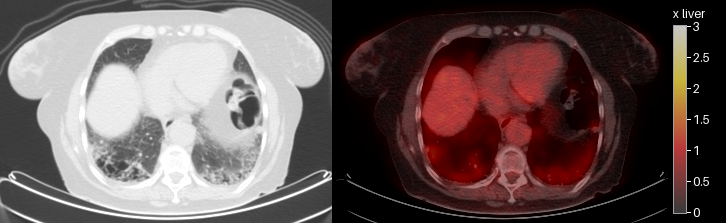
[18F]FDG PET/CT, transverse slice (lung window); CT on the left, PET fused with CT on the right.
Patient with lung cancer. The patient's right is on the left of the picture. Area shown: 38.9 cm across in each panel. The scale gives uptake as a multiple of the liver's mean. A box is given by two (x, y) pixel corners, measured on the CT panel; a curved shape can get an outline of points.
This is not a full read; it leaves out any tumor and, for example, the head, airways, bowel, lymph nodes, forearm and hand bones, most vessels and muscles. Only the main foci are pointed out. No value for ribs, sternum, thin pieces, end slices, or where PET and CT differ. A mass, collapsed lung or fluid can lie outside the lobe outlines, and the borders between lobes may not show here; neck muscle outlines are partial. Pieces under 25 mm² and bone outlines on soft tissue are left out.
Level of the lung bases and upper abdomen.
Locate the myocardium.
Outline (207, 43) (216, 43) (225, 50) (228, 57) (227, 68) (207, 100) (190, 104) (177, 95) (173, 81) (190, 57).
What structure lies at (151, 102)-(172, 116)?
Inferior vena cava.
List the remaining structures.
Right atrium: (141, 73)-(169, 112); mean uptake 0.8 times the liver's
Left ventricle: (181, 48)-(222, 97); mean uptake 0.8 times the liver's
Right ribs: (81, 79)-(86, 95) and (80, 107)-(84, 121) and (82, 133)-(87, 151) and (90, 166)-(106, 184) and (128, 168)-(161, 187)
Liver: (87, 65)-(140, 135); here 1.0 times the whole liver's mean
Left upper lobe: (233, 51)-(255, 89)
Left lower lobe: outline (199, 111) (204, 115) (208, 128) (195, 144) (200, 145) (206, 155) (207, 151) (212, 151) (209, 149) (212, 147) (216, 153) (221, 150) (225, 155) (229, 154) (214, 169) (207, 162) (197, 169) (192, 158) (197, 131) (191, 115) and (225, 161)-(229, 166) and (232, 158)-(238, 162)
Aorta: (169, 122)-(195, 145); mean uptake 0.8 times the liver's
Left ribs: (258, 79)-(264, 93) and (263, 105)-(267, 118) and (261, 133)-(265, 150) and (190, 169)-(207, 186) and (235, 177)-(252, 192)
Right ventricle: (149, 42)-(202, 84); mean uptake 0.6 times the liver's
Vertebrae (parts of two levels): (163, 148)-(190, 173) and (162, 150)-(170, 162) and (163, 173)-(170, 180) and (181, 175)-(188, 181) and (163, 180)-(190, 197)
Left deep back muscles: (180, 187)-(215, 200); mean uptake 0.4 times the liver's
Right middle lobe: outline (122, 38) (150, 38) (152, 45) (135, 71) (122, 63) (106, 64) (86, 95) (88, 78) (97, 58) (106, 47); mean uptake 0.3 times the liver's
Right deep back muscles: (135, 186)-(171, 200); mean uptake 0.5 times the liver's
Right lower lobe: (86, 114)-(163, 177) and (129, 167)-(138, 179); mean uptake 0.6 times the liver's